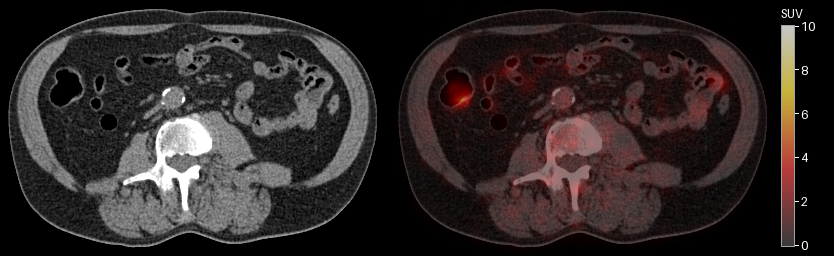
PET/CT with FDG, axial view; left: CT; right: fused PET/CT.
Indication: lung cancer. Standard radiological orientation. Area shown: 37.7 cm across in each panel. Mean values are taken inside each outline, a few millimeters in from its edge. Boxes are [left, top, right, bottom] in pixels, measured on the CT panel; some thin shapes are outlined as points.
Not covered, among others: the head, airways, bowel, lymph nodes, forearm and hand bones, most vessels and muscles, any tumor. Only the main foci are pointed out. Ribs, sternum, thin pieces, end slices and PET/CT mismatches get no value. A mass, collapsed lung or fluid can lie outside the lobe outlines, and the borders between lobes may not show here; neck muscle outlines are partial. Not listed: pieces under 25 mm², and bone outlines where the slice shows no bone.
Abdomen.
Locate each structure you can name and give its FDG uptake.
[{"structure": "aorta", "location": "[162, 86, 184, 108]", "uptake": "SUVmean 1.3"}, {"structure": "inferior vena cava", "location": "[148, 108, 155, 114]"}, {"structure": "left deep back muscles", "location": "[193, 177, 266, 228]", "uptake": "SUVmean 0.6"}, {"structure": "right deep back muscles", "location": "[104, 186, 180, 233]", "uptake": "SUVmean 0.7"}, {"structure": "left psoas", "location": "[216, 115, 250, 164]", "uptake": "SUVmean 0.8"}, {"structure": "right psoas", "location": "[121, 134, 149, 173]", "uptake": "SUVmean 0.8"}, {"structure": "vertebra", "location": "outline 176,118 197,123 210,141 210,147 203,153 176,153 164,157 164,164 181,174 198,166 198,176 187,181 187,210 182,207 181,185 175,176 167,181 166,188 149,177 124,184 127,178 149,171 156,165 159,129", "uptake": "SUVmean 1.5"}]
There is also increased uptake at [67, 96, 75, 102] (peak SUV 4.7 in this picture), outside the named organs.